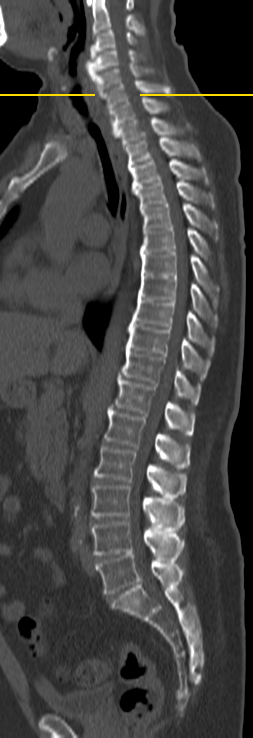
Sagittal CT along the spine; the yellow line, broken over the vertebra, marks the level of the next picture.
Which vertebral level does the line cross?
The line runs through the body of C6.
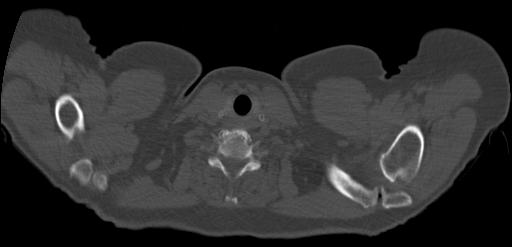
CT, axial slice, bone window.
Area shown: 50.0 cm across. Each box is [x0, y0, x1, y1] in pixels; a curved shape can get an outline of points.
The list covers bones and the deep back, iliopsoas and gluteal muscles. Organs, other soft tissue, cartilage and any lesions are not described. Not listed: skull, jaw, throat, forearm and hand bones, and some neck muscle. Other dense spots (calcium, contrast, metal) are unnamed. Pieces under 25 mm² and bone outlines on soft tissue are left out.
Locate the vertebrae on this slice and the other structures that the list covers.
Labeled structures:
- C6: [215, 130, 257, 158] and [209, 160, 227, 175] and [237, 163, 259, 176] and [257, 151, 267, 158]
- Part of C7: [249, 162, 259, 164]
- Left clavicle: [327, 164, 377, 207]
- Right clavicle: [93, 173, 107, 189]
- Left humerus: [379, 123, 423, 188]
- Right humerus: [55, 93, 84, 143]
- Left scapula: [380, 185, 411, 208]
- Right scapula: [69, 159, 92, 184]
- Left paraspinal muscles (part): [238, 173, 271, 204]
- Right paraspinal muscles (part): [192, 168, 222, 198]